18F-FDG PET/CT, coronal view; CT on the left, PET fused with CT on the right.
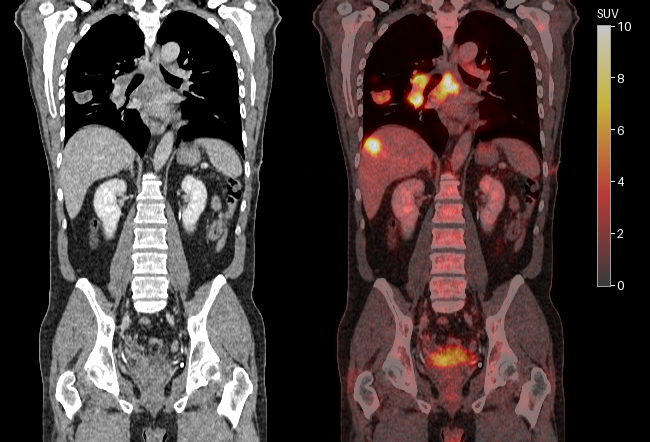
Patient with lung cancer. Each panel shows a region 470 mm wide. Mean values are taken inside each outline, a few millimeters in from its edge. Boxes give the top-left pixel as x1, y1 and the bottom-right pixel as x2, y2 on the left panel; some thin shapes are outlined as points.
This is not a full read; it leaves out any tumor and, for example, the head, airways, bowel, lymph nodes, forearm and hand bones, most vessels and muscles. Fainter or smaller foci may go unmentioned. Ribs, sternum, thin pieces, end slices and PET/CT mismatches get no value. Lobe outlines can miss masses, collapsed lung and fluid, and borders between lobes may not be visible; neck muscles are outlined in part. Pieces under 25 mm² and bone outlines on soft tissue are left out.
The plane lies in the middle of the trunk.
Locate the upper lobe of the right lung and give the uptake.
At x1=65 y1=15 x2=143 y2=93 and x1=128 y1=64 x2=132 y2=68; mean SUV 0.4.
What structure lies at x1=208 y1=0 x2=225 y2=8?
Left clavicle, mean SUV 0.4.
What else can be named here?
Right ischiopubic ramus and ischium: x1=119 y1=399 x2=131 y2=413
Left iliopsoas muscle: x1=189 y1=287 x2=207 y2=312; mean SUV 0.5
Aorta: x1=153 y1=131 x2=173 y2=171 and x1=161 y1=43 x2=179 y2=61; mean SUV 1.7
Left ribs: x1=161 y1=9 x2=168 y2=16 and x1=208 y1=19 x2=218 y2=27 and x1=226 y1=36 x2=232 y2=44 and x1=233 y1=51 x2=239 y2=63 and x1=238 y1=69 x2=242 y2=80 and x1=238 y1=86 x2=243 y2=96 and x1=240 y1=105 x2=244 y2=117 and x1=242 y1=131 x2=245 y2=147 and x1=245 y1=163 x2=249 y2=177 and x1=241 y1=200 x2=244 y2=209 and x1=236 y1=227 x2=239 y2=229
Right gluteus medius: x1=55 y1=288 x2=90 y2=372; mean SUV 0.8
Left atrium: x1=144 y1=96 x2=165 y2=113
Right scapula: outline 70,6 75,9 75,18 71,21 65,21 55,37 51,67 55,115 51,115 45,93 45,73 43,70 43,52 46,40 44,19 47,19 54,11 64,11; mean SUV 1.0
Left gluteus minimus: outline 208,322 210,329 230,360 228,366 222,362 214,349 208,334; mean SUV 0.8
Liver: x1=60 y1=127 x2=134 y2=218; mean SUV 2.1
Stomach with its contents: x1=177 y1=146 x2=200 y2=166; mean SUV 1.4
Upper lobe of the left lung: x1=158 y1=11 x2=237 y2=93; mean SUV 0.4
Left scapula: outline 219,4 239,6 244,11 248,11 250,15 250,33 253,39 253,57 251,61 241,32 230,18 221,18 218,12 and x1=251 y1=77 x2=254 y2=102; mean SUV 1.1
Portal or splenic vein: x1=201 y1=165 x2=207 y2=168
Right iliac bone and acetabulum: outline 81,277 86,279 92,288 94,299 99,308 113,322 110,345 118,388 116,396 113,392 98,387 95,383 97,381 95,371 91,368 89,370 86,366 86,361 97,342 97,317 83,290 76,286 78,279; mean SUV 1.2
Sacrum: x1=134 y1=300 x2=164 y2=312; mean SUV 1.5
Spleen: x1=194 y1=139 x2=241 y2=177; mean SUV 1.5
Left kidney: x1=181 y1=176 x2=206 y2=231; mean SUV 2.2
Right adrenal: x1=125 y1=165 x2=133 y2=177
Right psoas muscle: x1=109 y1=208 x2=133 y2=295; mean SUV 0.7
Left iliac bone, acetabulum and ischium: outline 217,275 223,275 225,282 221,285 209,305 209,310 204,318 204,330 206,331 209,345 218,360 215,361 215,364 210,364 204,369 207,383 191,390 181,411 177,411 173,405 175,399 185,397 187,394 186,384 189,352 191,351 188,320 197,315 203,308; mean SUV 1.4
Right iliopsoas muscle: x1=95 y1=288 x2=111 y2=312
Left psoas muscle: x1=165 y1=206 x2=187 y2=291; mean SUV 0.7
Right kidney: x1=93 y1=180 x2=126 y2=237; mean SUV 2.3
Lower lobe of the right lung: outline 65,94 71,94 75,104 83,109 97,107 98,105 109,107 118,112 119,119 122,122 124,121 123,116 127,112 137,112 144,127 144,134 148,135 143,154 141,156 132,147 128,137 123,134 118,126 109,126 102,123 84,123 65,132 65,97 67,96 and x1=95 y1=84 x2=108 y2=102; mean SUV 0.5
Right humerus: x1=39 y1=0 x2=53 y2=18; mean SUV 0.3
Left gluteus medius: x1=210 y1=285 x2=249 y2=364; mean SUV 0.7
Left humerus: x1=243 y1=0 x2=254 y2=10
Right ribs: x1=130 y1=11 x2=137 y2=18 and x1=81 y1=24 x2=89 y2=35 and x1=67 y1=43 x2=73 y2=53 and x1=62 y1=60 x2=66 y2=68 and x1=59 y1=75 x2=64 y2=85 and x1=59 y1=90 x2=64 y2=98 and x1=60 y1=105 x2=64 y2=115 and x1=61 y1=127 x2=64 y2=141 and x1=57 y1=154 x2=60 y2=168 and x1=57 y1=189 x2=61 y2=199 and x1=62 y1=219 x2=66 y2=226
Right femur: x1=56 y1=371 x2=80 y2=419 and x1=84 y1=367 x2=101 y2=383; mean SUV 0.7
Pulmonary artery: x1=172 y1=69 x2=186 y2=76; mean SUV 2.3
Left femur: x1=217 y1=367 x2=251 y2=426 and x1=201 y1=361 x2=220 y2=379; mean SUV 0.7
Right clavicle: x1=75 y1=0 x2=89 y2=10; mean SUV 0.4
Lower lobe of the left lung: x1=177 y1=86 x2=243 y2=156 and x1=185 y1=94 x2=189 y2=96; mean SUV 0.4
Vertebrae (parts of 10 levels): x1=124 y1=0 x2=143 y2=8 and x1=153 y1=0 x2=172 y2=6 and x1=139 y1=11 x2=159 y2=27 and x1=142 y1=28 x2=157 y2=40 and x1=146 y1=41 x2=152 y2=44 and x1=144 y1=174 x2=153 y2=177 and x1=137 y1=182 x2=162 y2=198 and x1=134 y1=204 x2=165 y2=222 and x1=132 y1=228 x2=166 y2=248 and x1=131 y1=253 x2=166 y2=272 and x1=131 y1=277 x2=167 y2=297; mean SUV 2.4
Right gluteus minimus: outline 92,324 96,326 94,345 83,361 82,368 78,370 75,367 81,352 88,342
A focus of increased uptake lies in the chest, near the midline, next to the left atrium, at x1=131 y1=71 x2=162 y2=100; peak above the display maximum of SUV 10. An area of increased uptake lies in the right lung field, in or next to the lower lobe of the right lung, covering x1=107 y1=71 x2=132 y2=108; peak above the display maximum of SUV 10. A focus of increased uptake lies in the right lung field, in or next to the lower lobe of the right lung, at x1=76 y1=92 x2=92 y2=102; SUV up to 5.6 here.
There is also increased uptake at x1=132 y1=346 x2=172 y2=366 and x1=64 y1=137 x2=83 y2=156 (highest among them: peak above the display maximum of SUV 10).